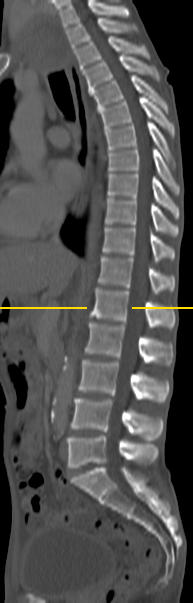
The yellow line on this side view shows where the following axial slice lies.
Level: L1.
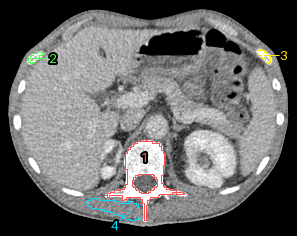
CT, axial slice, soft-tissue window.
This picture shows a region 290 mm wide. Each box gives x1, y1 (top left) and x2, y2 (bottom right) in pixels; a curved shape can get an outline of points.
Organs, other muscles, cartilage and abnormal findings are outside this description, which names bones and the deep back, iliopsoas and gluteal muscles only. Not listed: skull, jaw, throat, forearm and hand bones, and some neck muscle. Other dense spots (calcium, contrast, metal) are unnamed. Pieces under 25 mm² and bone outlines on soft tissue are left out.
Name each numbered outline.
1: L1 vertebra
2: right 8th rib
3: left 8th rib
4: right deep back muscles
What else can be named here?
Left 9th rib: x1=273 y1=79 x2=280 y2=89
Left 10th rib: x1=277 y1=113 x2=283 y2=123
Left 11th rib: x1=257 y1=156 x2=269 y2=172
Left 12th rib: x1=222 y1=187 x2=238 y2=193
Right 9th rib: x1=19 y1=81 x2=24 y2=91
Right 10th rib: x1=14 y1=115 x2=19 y2=128
Right 11th rib: x1=30 y1=158 x2=38 y2=171
Right 12th rib: x1=63 y1=189 x2=81 y2=194
Left deep back muscles: x1=150 y1=195 x2=218 y2=222
Left psoas: x1=170 y1=167 x2=175 y2=180